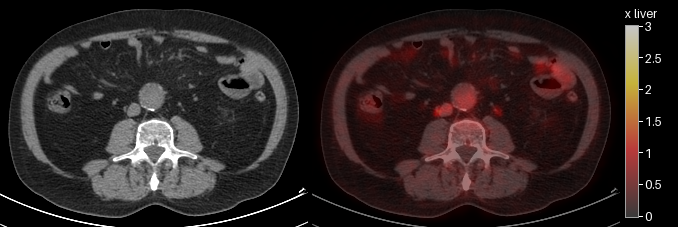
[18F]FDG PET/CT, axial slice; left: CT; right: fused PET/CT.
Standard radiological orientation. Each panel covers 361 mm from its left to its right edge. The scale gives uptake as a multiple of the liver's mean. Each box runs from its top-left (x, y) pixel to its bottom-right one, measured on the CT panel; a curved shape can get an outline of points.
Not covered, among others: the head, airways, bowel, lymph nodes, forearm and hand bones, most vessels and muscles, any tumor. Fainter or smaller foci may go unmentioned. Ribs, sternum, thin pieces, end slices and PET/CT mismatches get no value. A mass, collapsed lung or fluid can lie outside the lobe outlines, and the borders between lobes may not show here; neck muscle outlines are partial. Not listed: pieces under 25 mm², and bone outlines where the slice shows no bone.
Abdomen.
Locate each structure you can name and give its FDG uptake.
Structures:
Aorta: (141, 85) to (163, 110); about 0.8 x liver
IVC: (127, 103) to (140, 115)
Left paraspinal muscles: (161, 161) to (211, 197); about 0.2 x liver
Right paraspinal muscles: (94, 163) to (148, 199); about 0.3 x liver
Left psoas muscle: (173, 118) to (200, 151); about 0.3 x liver
Right psoas muscle: (109, 120) to (133, 153); about 0.3 x liver
Vertebrae (parts of two levels): outline (152, 120) (168, 124) (172, 131) (172, 144) (178, 150) (196, 157) (179, 156) (174, 166) (168, 157) (158, 161) (165, 148) (151, 144) (142, 149) (146, 158) (140, 157) (132, 162) (129, 157) (125, 157) (115, 161) (115, 157) (129, 153) (136, 146) (138, 127) and (150, 175) to (158, 189); about 0.4 x liver